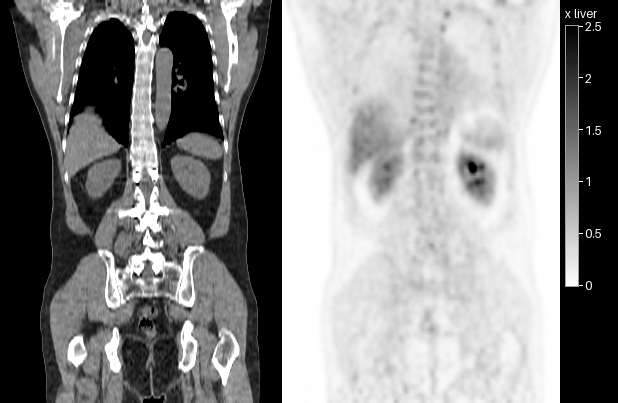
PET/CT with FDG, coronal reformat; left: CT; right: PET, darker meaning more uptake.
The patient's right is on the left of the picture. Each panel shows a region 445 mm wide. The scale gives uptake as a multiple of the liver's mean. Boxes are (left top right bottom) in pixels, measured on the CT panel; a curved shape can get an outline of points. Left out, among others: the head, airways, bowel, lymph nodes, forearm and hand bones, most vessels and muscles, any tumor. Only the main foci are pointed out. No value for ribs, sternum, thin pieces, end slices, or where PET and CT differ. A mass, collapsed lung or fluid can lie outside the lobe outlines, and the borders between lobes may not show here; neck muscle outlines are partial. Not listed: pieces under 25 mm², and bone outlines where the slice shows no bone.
The plane lies in the back part of the trunk.
| Structure | Location | Uptake |
|---|---|---|
| left kidney | (171 156 210 196) | mean uptake 1.5 times the liver's |
| right kidney | (87 159 120 196) | mean uptake 1.2 times the liver's |
| liver | (67 112 120 174) | mean uptake on this slice 1.1 times the whole liver's mean |
| left lower lobe | (162 53 222 146) | mean uptake 0.3 times the liver's |
| right lower lobe | (70 47 133 146) | mean uptake 0.4 times the liver's |
| left upper lobe | (159 12 211 68) | mean uptake 0.2 times the liver's |
| right upper lobe | (84 19 132 58) | mean uptake 0.3 times the liver's |
| spleen | (176 134 221 158) | mean uptake 0.5 times the liver's |
| aorta | (155 47 173 130) | mean uptake 0.7 times the liver's |
| left deep back muscles | (159 231 176 252) and (149 0 164 18) | mean uptake 0.4 times the liver's |
| right deep back muscles | (117 228 139 258) and (122 0 140 21) | mean uptake 0.4 times the liver's |
| left gluteus maximus | (240 306 244 327) | - |
| right gluteus maximus | (52 297 72 343) and (84 384 91 396) | mean uptake 0.2 times the liver's |
| left gluteus medius | (195 253 242 330) | mean uptake 0.2 times the liver's |
| right gluteus medius | (60 253 103 321) | mean uptake 0.3 times the liver's |
| left psoas | (162 191 171 205) | - |
| right psoas | (127 184 130 193) and (125 200 127 205) | - |
| left ilium | (178 247 203 305) | mean uptake 0.4 times the liver's |
| left hip bone | (179 322 196 371) | mean uptake 0.3 times the liver's |
| right ilium | (98 250 119 308) | mean uptake 0.5 times the liver's |
| right hip bone | (105 328 120 371) | mean uptake 0.3 times the liver's |
| sacrum | (115 262 182 302) | mean uptake 0.5 times the liver's |
| left femur | (212 331 238 386) | mean uptake 0.1 times the liver's |
| right femur | (67 337 86 368) | - |
| left humerus | (221 0 245 8) | - |
| right humerus | (42 0 64 11) | mean uptake 0.2 times the liver's |
| left scapula | (221 3 237 90) and (205 0 209 2) | mean uptake 0.4 times the liver's |
| right scapula | outline 65,0 69,0 72,3 72,8 77,9 80,15 77,16 75,21 70,21 64,31 61,99 59,102 57,97 62,74 60,65 62,37 59,25 55,21 51,21 50,12 55,12 | mean uptake 0.4 times the liver's |
| vertebrae (parts of 18 levels) | (142 0 146 5) and (142 6 148 15) and (142 16 152 24) and (129 19 145 30) and (147 22 159 30) and (138 31 155 49) and (136 50 154 65) and (135 62 152 77) and (133 78 151 90) and (131 91 150 105) and (131 106 152 121) and (131 122 152 136) and (131 137 155 152) and (131 153 157 171) and (133 169 140 180) and (147 169 157 180) and (133 187 144 211) and (150 187 157 211) and (134 203 138 208) and (140 203 168 230) and (119 209 132 218) and (136 212 139 218) and (157 222 161 230) and (135 225 138 230) and (143 231 156 246) and (160 241 162 246) and (134 247 160 265) | mean uptake 0.7 times the liver's |
| right ribs | (95 16 131 24) and (85 28 92 36) and (80 44 85 52) and (76 59 80 68) and (73 75 77 86) and (69 94 73 105) and (65 116 68 124) and (62 141 64 152) and (65 172 66 180) | - |
| left ribs | (197 12 205 21) and (159 16 164 21) and (206 25 211 33) and (156 34 157 40) and (211 41 214 49) and (213 56 216 65) and (213 72 217 83) and (215 91 218 102) and (219 116 223 124) and (224 141 227 152) and (224 172 226 180) | - |
On PET there is increased uptake at (186 162 195 171) and (194 181 197 183), in or next to the left kidney (highest among them: peak above 2.5 times the liver's mean, the top of the scale).